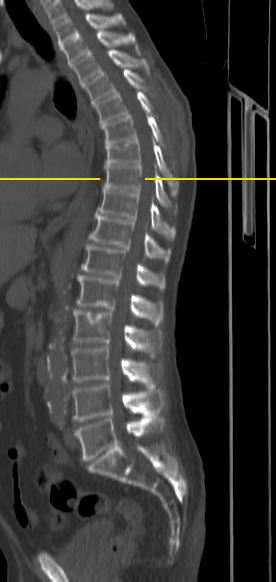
The yellow line on this side view shows where the following axial slice lies.
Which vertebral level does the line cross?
The line runs through the body of T9.
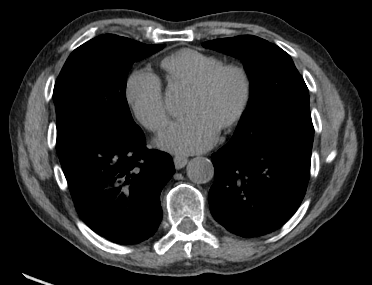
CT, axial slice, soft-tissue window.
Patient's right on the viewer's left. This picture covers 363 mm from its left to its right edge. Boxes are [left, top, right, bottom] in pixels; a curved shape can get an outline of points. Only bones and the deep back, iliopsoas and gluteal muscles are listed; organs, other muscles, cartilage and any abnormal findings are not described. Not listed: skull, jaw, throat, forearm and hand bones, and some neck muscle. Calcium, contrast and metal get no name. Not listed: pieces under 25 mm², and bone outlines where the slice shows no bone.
[{"structure": "part of T8", "location": "[185, 243, 190, 253]"}, {"structure": "T9 vertebra", "location": "[155, 184, 217, 254]"}, {"structure": "left 5th rib", "location": "[278, 42, 296, 56]"}, {"structure": "left 6th rib", "location": "[304, 72, 315, 92]"}, {"structure": "left 7th rib", "location": "[312, 110, 321, 132]"}, {"structure": "left 8th rib", "location": "[310, 154, 318, 176]"}, {"structure": "left 9th rib", "location": "outline 307,202 303,215 289,231 276,240 267,241 278,235 285,224"}, {"structure": "right 5th rib", "location": "[69, 32, 90, 50]"}, {"structure": "right 6th rib", "location": "[45, 77, 53, 101]"}, {"structure": "right 7th rib", "location": "[48, 124, 55, 149]"}, {"structure": "right 8th rib", "location": "[55, 167, 66, 190]"}, {"structure": "right 9th rib", "location": "outline 79,224 101,239 129,248 131,251 118,253 102,249 84,234"}, {"structure": "sternum", "location": "[154, 29, 193, 41]"}, {"structure": "left scapula", "location": "[328, 152, 334, 160]"}, {"structure": "left deep back muscles", "location": "[193, 243, 245, 259]"}, {"structure": "right deep back muscles", "location": "[146, 244, 184, 263]"}]